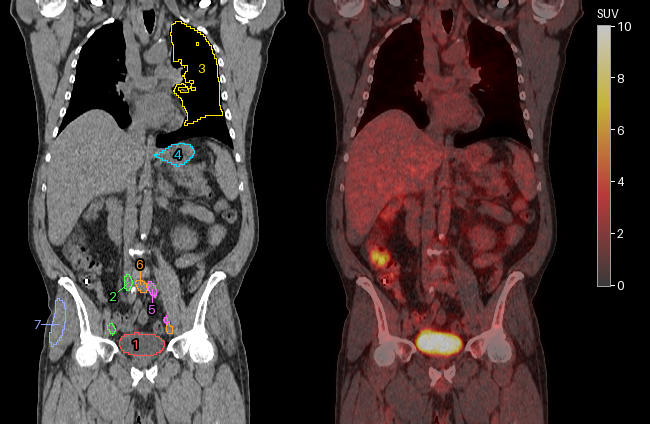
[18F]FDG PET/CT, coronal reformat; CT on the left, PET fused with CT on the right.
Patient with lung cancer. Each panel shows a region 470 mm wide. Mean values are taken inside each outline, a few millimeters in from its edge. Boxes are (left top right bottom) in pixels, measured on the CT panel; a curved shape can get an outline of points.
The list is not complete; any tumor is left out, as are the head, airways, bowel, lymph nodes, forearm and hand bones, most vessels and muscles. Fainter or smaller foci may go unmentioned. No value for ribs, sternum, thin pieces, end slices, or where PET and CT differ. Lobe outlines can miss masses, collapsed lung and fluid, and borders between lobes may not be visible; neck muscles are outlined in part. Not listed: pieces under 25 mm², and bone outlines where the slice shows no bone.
The plane lies in the middle of the trunk.
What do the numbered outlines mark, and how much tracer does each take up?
1: urinary bladder, peak above SUV 10, the top of the scale
2: right iliac or femoral vein, SUVmean 1.7
3: left upper lobe, SUVmean 0.6
4: stomach, SUVmean 1.9
5: left iliac artery
6: left iliac or femoral vein, SUVmean 1.8
7: right gluteus medius, SUVmean 0.8
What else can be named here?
Left adrenal gland: (159 176 172 196)
Left kidney: (171 225 197 249)
Liver: (46 111 144 245); SUVmean 2.1
Left lower lobe: (157 116 231 145); SUVmean 0.1
Right lower lobe: outline 81,103 101,105 112,113 123,114 127,111 130,121 126,127 122,128 119,127 111,113 101,108 91,108 79,113 58,132 68,107 74,107; SUVmean 0.5
Right middle lobe: (69 84 127 113); SUVmean 0.4
Right upper lobe: (73 23 125 89); SUVmean 0.5
Pancreas: (175 167 203 190); SUVmean 1.8
Spleen: (206 143 237 200); SUVmean 1.8
Right thyroid lobe: (137 8 142 25)
Myocardium: (168 113 183 128)
Left atrium: (136 90 172 125); SUVmean 1.7
Right atrium: (134 116 141 125)
Aorta: (140 188 151 235) and (146 45 167 63); SUVmean 1.9
Right iliac artery: (126 287 135 303) and (109 319 112 322)
Inferior vena cava: (123 159 135 245) and (126 120 144 149) and (124 253 128 265); SUVmean 1.4
Pulmonary artery: (130 66 169 89); SUVmean 1.6
Left gluteus medius: (218 285 231 335); SUVmean 0.8
Left gluteus minimus: (207 293 225 340); SUVmean 0.8
Right gluteus minimus: (63 291 76 335); SUVmean 0.8
Left iliopsoas: (157 255 205 331) and (198 366 212 387); SUVmean 1.0
Right iliopsoas: (79 291 105 335) and (72 370 90 389); SUVmean 1.3
Left hip bone around the acetabulum: outline 217,270 225,275 212,285 207,295 205,314 202,321 205,335 193,339 186,352 176,357 168,350 168,343 179,334 183,334 193,327 199,300 206,292 206,285 211,274; SUVmean 1.8
Left pubic bone: (146 366 156 382); SUVmean 1.3
Right hip bone around the acetabulum: outline 65,276 72,281 76,292 80,296 90,333 93,336 113,341 117,350 109,361 105,361 100,354 95,352 92,346 81,342 81,323 79,322 76,300 58,282 60,278; SUVmean 1.7
Right pubic bone: (130 368 141 385)
Left clavicle: (199 0 209 8)
Right clavicle: (91 0 101 5)
Left femur: (188 340 212 363); SUVmean 0.6
Right femur: (76 345 97 365); SUVmean 0.7
Left humerus: (234 0 264 18); SUVmean 0.7
Right humerus: (36 0 65 18); SUVmean 0.6
Left scapula: (235 15 247 23) and (221 0 225 1)
Vertebra: (129 250 143 254) and (138 265 141 267)
Right ribs: (103 19 112 23) and (87 30 94 37) and (75 47 80 53) and (71 60 76 67) and (69 75 74 82) and (65 92 70 98) and (60 109 64 117) and (53 128 57 136) and (46 152 50 160) and (42 184 45 188)
Left ribs: (180 17 187 22) and (198 26 206 33) and (213 43 217 52) and (218 58 222 65) and (220 75 224 82) and (221 92 226 100) and (225 109 230 119) and (230 128 233 138) and (235 152 239 160) and (239 182 242 188)
There is also increased uptake at (73 248 90 265) and (92 272 94 277) (brightest of these: peak SUV 7.8 in this picture), outside the named organs.